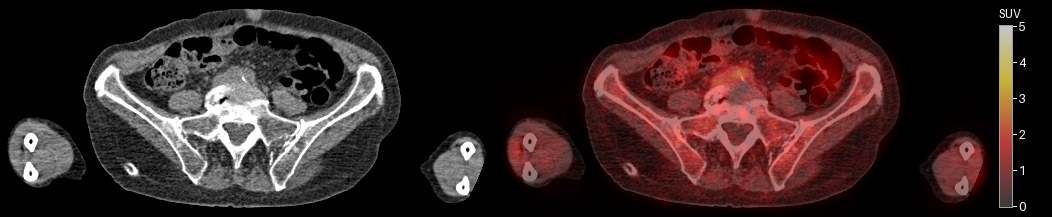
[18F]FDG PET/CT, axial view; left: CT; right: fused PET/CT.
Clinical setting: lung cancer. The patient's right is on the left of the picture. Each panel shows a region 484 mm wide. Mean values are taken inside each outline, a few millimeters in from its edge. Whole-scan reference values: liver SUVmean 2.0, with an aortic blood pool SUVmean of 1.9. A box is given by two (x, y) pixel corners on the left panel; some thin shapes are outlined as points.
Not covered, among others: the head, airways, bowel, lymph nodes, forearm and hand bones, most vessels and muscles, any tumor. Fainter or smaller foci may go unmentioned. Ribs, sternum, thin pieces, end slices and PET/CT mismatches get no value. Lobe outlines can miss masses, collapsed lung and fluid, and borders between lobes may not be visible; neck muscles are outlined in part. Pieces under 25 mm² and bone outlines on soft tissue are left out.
The slice passes through the pelvis.
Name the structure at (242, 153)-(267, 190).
Left deep back muscles, SUVmean 1.0.
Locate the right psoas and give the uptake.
At (170, 91)-(200, 112); SUVmean 1.0.
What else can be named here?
Left gluteus medius: outline (370, 102) (375, 103) (375, 110) (366, 121) (320, 158) (305, 159) (319, 137); SUVmean 0.9
Right iliacus: (141, 99)-(169, 115)
Sacrum: (176, 99)-(300, 166); SUVmean 1.4
Left ilium: outline (361, 63) (374, 65) (380, 74) (381, 98) (375, 95) (360, 109) (327, 125) (307, 146) (284, 187) (276, 190) (270, 175) (273, 162) (296, 138) (302, 120) (320, 119) (347, 98) (356, 84); SUVmean 1.4
Left psoas: (273, 90)-(304, 113); SUVmean 0.9
Right deep back muscles: (205, 150)-(232, 187); SUVmean 1.0
Left iliacus: (307, 100)-(340, 118)
Right gluteus maximus: (171, 171)-(178, 176)
Left gluteus maximus: (295, 162)-(323, 182)
Right gluteus medius: outline (108, 100) (152, 126) (169, 143) (175, 159) (168, 158) (132, 125) (111, 112) (105, 104); SUVmean 0.8
Right common iliac artery: (225, 66)-(240, 79)
Left common iliac artery: (242, 70)-(255, 82)
Right ilium: outline (108, 65) (117, 66) (121, 84) (154, 113) (168, 119) (177, 117) (175, 122) (181, 136) (206, 162) (197, 184) (182, 170) (181, 159) (173, 146) (149, 121) (104, 93) (99, 95) (94, 89) (96, 80); SUVmean 1.3